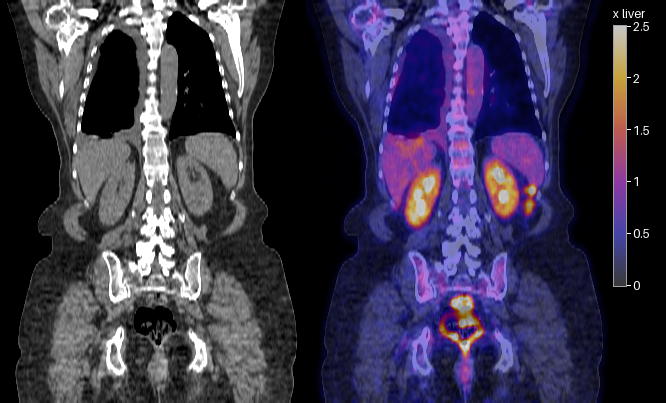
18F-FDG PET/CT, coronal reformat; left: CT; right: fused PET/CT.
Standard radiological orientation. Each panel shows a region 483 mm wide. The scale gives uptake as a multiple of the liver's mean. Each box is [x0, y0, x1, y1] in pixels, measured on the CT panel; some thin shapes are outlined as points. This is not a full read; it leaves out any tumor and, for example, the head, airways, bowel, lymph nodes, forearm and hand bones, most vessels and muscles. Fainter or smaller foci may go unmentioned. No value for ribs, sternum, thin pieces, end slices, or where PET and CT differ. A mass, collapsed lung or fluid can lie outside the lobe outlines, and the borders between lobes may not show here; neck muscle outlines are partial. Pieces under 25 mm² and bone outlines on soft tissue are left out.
The plane lies in the back part of the trunk.
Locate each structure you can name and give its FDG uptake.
Structures:
- Left kidney: [177, 156, 212, 215]; mean uptake 1.8 times the liver's
- Right kidney: [99, 162, 135, 224]; mean uptake 2.3 times the liver's
- Liver: [76, 141, 129, 205]; mean uptake on this slice 1.0 times the whole liver's mean
- Left lower lobe: [170, 53, 235, 136]; mean uptake 0.3 times the liver's
- Right lower lobe: [82, 66, 140, 136]; mean uptake 0.4 times the liver's
- Left upper lobe: [166, 12, 215, 58]; mean uptake 0.2 times the liver's
- Right upper lobe: [94, 31, 140, 74]; mean uptake 0.5 times the liver's
- Spleen: [185, 134, 236, 186]; mean uptake 0.9 times the liver's
- Aorta: [161, 44, 178, 121]; mean uptake 0.9 times the liver's
- Left deep back muscles: [172, 231, 195, 252]; mean uptake 0.2 times the liver's
- Right deep back muscles: [127, 231, 140, 243]
- Left gluteus maximus: [207, 272, 261, 399]; mean uptake 0.2 times the liver's
- Right gluteus maximus: [54, 281, 94, 402]; mean uptake 0.3 times the liver's
- Left gluteus medius: [202, 259, 212, 286]
- Right gluteus medius: [89, 256, 108, 302]; mean uptake 0.4 times the liver's
- Left psoas: [172, 178, 176, 193]
- Right psoas: [134, 175, 143, 208]
- Left ilium: [183, 253, 200, 299]; mean uptake 0.8 times the liver's
- Left hip bone: [188, 331, 206, 371]; mean uptake 0.4 times the liver's
- Right ilium: [103, 250, 126, 302]; mean uptake 0.9 times the liver's
- Right hip bone: [106, 328, 125, 374]; mean uptake 0.6 times the liver's
- Sacrum: [123, 262, 184, 296] and [163, 269, 168, 274]; mean uptake 0.8 times the liver's
- Left clavicle: [199, 0, 219, 8]
- Right clavicle: [78, 9, 96, 18]
- Left humerus: [228, 0, 245, 15]
- Right humerus: [46, 3, 69, 30]; mean uptake 0.5 times the liver's
- Left scapula: outline 219,6 228,6 234,12 234,15 238,16 239,52 242,59 243,72 242,93 240,96 238,93 239,75 228,34 221,24 218,24 217,21 211,21 209,15 209,9 212,12 216,12; mean uptake 0.4 times the liver's
- Right scapula: [56, 19, 86, 55] and [60, 0, 69, 8] and [60, 84, 62, 96]; mean uptake 0.5 times the liver's
- Vertebrae (parts of 17 levels): [133, 0, 140, 5] and [153, 0, 168, 8] and [126, 6, 142, 15] and [142, 12, 162, 30] and [147, 28, 162, 40] and [150, 41, 161, 52] and [150, 53, 158, 65] and [149, 66, 154, 68] and [147, 91, 155, 102] and [143, 103, 159, 118] and [144, 119, 163, 133] and [143, 134, 166, 149] and [143, 150, 168, 168] and [145, 169, 167, 186] and [146, 191, 151, 202] and [163, 191, 170, 202] and [142, 206, 173, 236] and [133, 212, 135, 215] and [179, 216, 183, 221] and [141, 225, 145, 233] and [171, 228, 174, 236] and [140, 234, 171, 255] and [136, 244, 154, 265] and [158, 253, 173, 268]; mean uptake 0.9 times the liver's
- Right ribs: [119, 9, 128, 15] and [128, 19, 139, 21] and [102, 25, 112, 33] and [92, 47, 95, 55] and [87, 62, 91, 71] and [84, 78, 88, 86] and [81, 94, 84, 102] and [78, 106, 82, 115] and [78, 122, 80, 130] and [73, 144, 75, 152] and [73, 169, 75, 177] and [84, 203, 87, 205]
- Left ribs: [171, 0, 175, 5] and [163, 12, 171, 15] and [190, 16, 198, 24] and [163, 22, 165, 30] and [210, 34, 213, 43] and [216, 53, 220, 61] and [219, 66, 223, 74] and [222, 81, 226, 90] and [226, 94, 229, 102] and [229, 109, 232, 118] and [236, 131, 239, 140] and [239, 162, 242, 171]
Increased uptake in or close to the left kidney lies at [182, 166, 207, 208] and [186, 187, 189, 193]; brightest of these: peak above 2.5 times the liver's mean, the top of the scale. On PET there is increased uptake at [102, 175, 128, 224], in or next to the right kidney (peak above 2.5 times the liver's mean, the top of the scale).
There is also increased uptake at [142, 334, 152, 340] and [134, 325, 139, 333] (highest among them: peak above 2.5 times the liver's mean, the top of the scale), outside the named organs. Uptake is also increased at [145, 297, 171, 327], [154, 328, 175, 352], [221, 184, 228, 193] and [221, 203, 226, 211] (highest among them: peak above 2.5 times the liver's mean, the top of the scale).